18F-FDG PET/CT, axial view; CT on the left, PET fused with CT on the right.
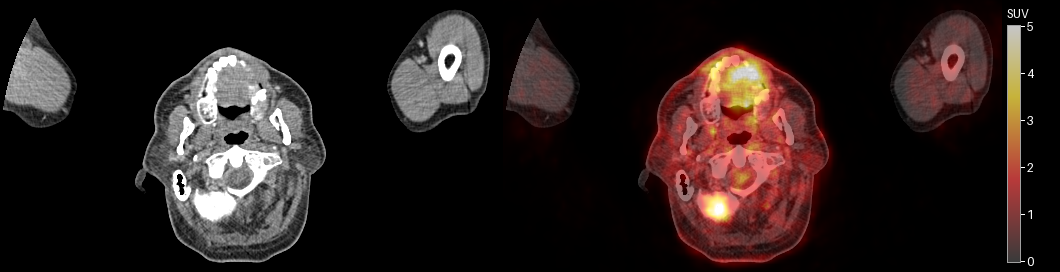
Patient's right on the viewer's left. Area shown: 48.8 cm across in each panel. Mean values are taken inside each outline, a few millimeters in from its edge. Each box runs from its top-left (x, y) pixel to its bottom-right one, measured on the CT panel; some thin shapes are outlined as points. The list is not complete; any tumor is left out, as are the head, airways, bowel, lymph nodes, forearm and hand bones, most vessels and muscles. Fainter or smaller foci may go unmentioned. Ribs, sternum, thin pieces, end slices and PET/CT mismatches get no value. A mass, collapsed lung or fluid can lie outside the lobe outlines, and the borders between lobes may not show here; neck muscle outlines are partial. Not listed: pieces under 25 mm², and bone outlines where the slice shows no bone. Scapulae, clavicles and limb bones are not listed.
Level of the upper cervical spine.
Anatomy and uptake:
- Cervical vertebrae (parts of two levels): outline (234, 146) (274, 153) (280, 160) (266, 169) (259, 182) (242, 196) (228, 189) (245, 189) (254, 180) (255, 172) (245, 154) (232, 152) (225, 158) (222, 172) (217, 177) (211, 176) (206, 162) (215, 153) (227, 152) and (231, 153) to (242, 166); mean SUV 1.4
A focus of increased uptake lies at the level of the upper neck, over 4 cm in front of the spine, near the midline, at (220, 60) to (264, 108); peak above the display maximum of SUV 5. There is a focus of increased uptake at the level of the upper neck, right of the midline, behind the spine (peak above the display maximum of SUV 5), at (203, 196) to (223, 219). Focal uptake at the level of the upper neck, over 4 cm in front of the spine, at (206, 60) to (219, 79): SUV up to 4.4 here.